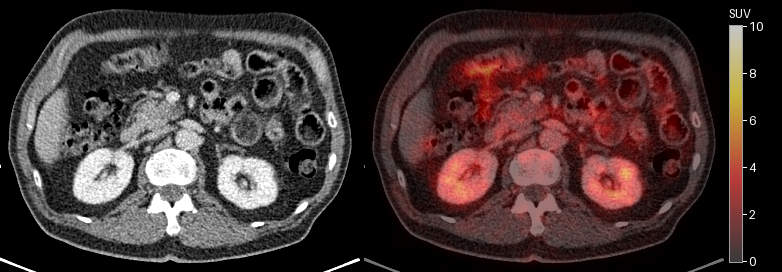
18F-FDG PET/CT, transverse slice; left: CT; right: fused PET/CT.
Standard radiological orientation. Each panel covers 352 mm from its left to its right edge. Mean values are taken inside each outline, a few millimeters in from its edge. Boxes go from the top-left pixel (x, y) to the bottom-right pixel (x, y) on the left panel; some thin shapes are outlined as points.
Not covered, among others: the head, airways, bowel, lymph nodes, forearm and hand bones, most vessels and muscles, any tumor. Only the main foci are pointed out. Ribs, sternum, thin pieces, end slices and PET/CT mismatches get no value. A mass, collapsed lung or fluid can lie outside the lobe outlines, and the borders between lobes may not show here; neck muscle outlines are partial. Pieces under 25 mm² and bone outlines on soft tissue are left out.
Abdomen.
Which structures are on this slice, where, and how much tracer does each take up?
Left kidney, (218, 156) to (277, 208), SUVmean 3.4. Right kidney, (73, 148) to (134, 203), SUVmean 3.6. The liver is at (34, 88) to (67, 163). Pancreas (136, 99) to (177, 127): SUVmean 2.1. Aorta, (175, 128) to (198, 149), SUVmean 2.1. The inferior vena cava is at (145, 128) to (161, 138). Left deep back muscles, (182, 205) to (246, 244), SUVmean 0.8. Right deep back muscles (96, 209) to (164, 241): SUVmean 0.9. Left psoas at (199, 168) to (203, 184). Right psoas: (138, 165) to (144, 188). Vertebrae (parts of two levels), (145, 148) to (195, 184) and (147, 193) to (160, 212) and (184, 195) to (197, 212) and (156, 201) to (186, 234), SUVmean 2.0. Right ribs at (33, 170) to (40, 186) and (78, 216) to (90, 221). Left ribs: (328, 112) to (335, 126) and (330, 155) to (335, 167) and (296, 202) to (306, 212) and (253, 222) to (263, 226).
Increased uptake in or close to the left kidney lies at (228, 182) to (232, 186), (240, 189) to (262, 198) and (255, 166) to (268, 181); brightest of these: peak SUV 5.5 in this picture. Increased uptake in or close to the right kidney lies at (79, 161) to (106, 198); peak SUV 4.9 in this picture.
Further areas of uptake in the abdomen or pelvis: (105, 65) to (132, 76); peak SUV 5.3 in this picture.